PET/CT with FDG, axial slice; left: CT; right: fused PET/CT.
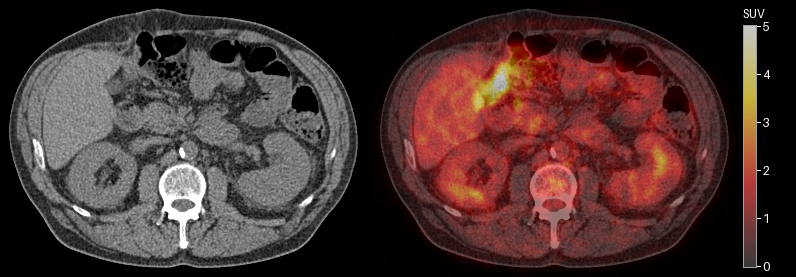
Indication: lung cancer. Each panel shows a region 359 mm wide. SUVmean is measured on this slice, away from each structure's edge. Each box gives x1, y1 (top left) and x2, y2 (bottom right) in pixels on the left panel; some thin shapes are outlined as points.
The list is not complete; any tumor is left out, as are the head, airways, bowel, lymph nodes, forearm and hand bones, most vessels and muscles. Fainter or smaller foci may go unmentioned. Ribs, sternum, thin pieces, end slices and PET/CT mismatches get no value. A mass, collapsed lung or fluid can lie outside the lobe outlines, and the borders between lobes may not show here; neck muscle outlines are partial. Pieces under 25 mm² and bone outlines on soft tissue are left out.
Abdominal level.
[{"structure": "gallbladder", "location": "x1=107 y1=80 x2=122 y2=91"}, {"structure": "left kidney", "location": "x1=238 y1=133 x2=309 y2=205", "uptake": "SUVmean 1.8, similar to the liver"}, {"structure": "right kidney", "location": "x1=67 y1=143 x2=136 y2=206", "uptake": "SUVmean 1.8, similar to the liver"}, {"structure": "liver", "location": "x1=43 y1=50 x2=122 y2=168", "uptake": "SUVmean 1.8"}, {"structure": "pancreas", "location": "x1=144 y1=103 x2=182 y2=132", "uptake": "SUVmean 1.8, similar to the liver"}, {"structure": "aorta", "location": "x1=180 y1=141 x2=197 y2=159", "uptake": "SUVmean 1.5, below the liver"}, {"structure": "inferior vena cava", "location": "x1=152 y1=136 x2=166 y2=143"}, {"structure": "left deep back muscles", "location": "x1=189 y1=217 x2=268 y2=254", "uptake": "SUVmean 0.6"}, {"structure": "right deep back muscles", "location": "x1=98 y1=221 x2=177 y2=254", "uptake": "SUVmean 0.8"}, {"structure": "left psoas", "location": "x1=207 y1=169 x2=225 y2=205", "uptake": "SUVmean 0.7"}, {"structure": "right psoas", "location": "x1=138 y1=166 x2=157 y2=206", "uptake": "SUVmean 0.6"}, {"structure": "vertebra", "location": "x1=158 y1=164 x2=205 y2=248", "uptake": "SUVmean 1.7"}, {"structure": "right ribs", "location": "x1=33 y1=140 x2=43 y2=168 and x1=72 y1=206 x2=88 y2=214"}, {"structure": "left rib", "location": "x1=300 y1=196 x2=311 y2=205"}]
There is also increased uptake at x1=116 y1=67 x2=136 y2=98 (peak above SUV 5, the top of the scale).